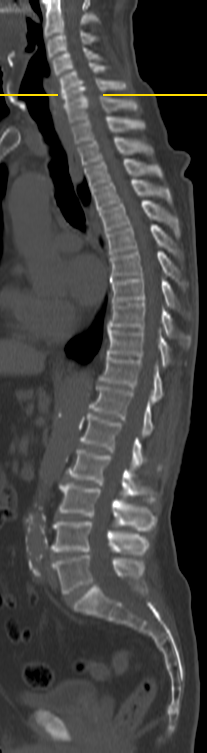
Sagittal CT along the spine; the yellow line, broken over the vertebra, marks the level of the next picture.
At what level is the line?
The slice is at C6.
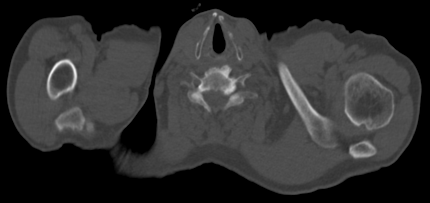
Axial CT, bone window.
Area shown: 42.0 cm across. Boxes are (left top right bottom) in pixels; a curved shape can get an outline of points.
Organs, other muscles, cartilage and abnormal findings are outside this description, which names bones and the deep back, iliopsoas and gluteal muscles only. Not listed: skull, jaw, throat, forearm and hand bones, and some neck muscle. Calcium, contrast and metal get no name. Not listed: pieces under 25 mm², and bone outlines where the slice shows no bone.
[{"structure": "C6 vertebra", "location": "outline 223,65 230,68 229,78 248,73 244,84 235,81 233,91 228,94 214,89 202,91 202,98 210,111 189,100 189,90 196,92 200,84 200,79 192,78 191,73 202,78 209,68 and (223 101 239 109) and (182 81 193 87)"}, {"structure": "part of C7", "location": "(229 92 256 103)"}, {"structure": "left clavicle", "location": "outline 280,61 286,65 311,107 338,125 331,133 333,145 318,143 308,131 280,77"}, {"structure": "right clavicle", "location": "(85 119 93 131)"}, {"structure": "left humerus", "location": "(342 72 394 130)"}, {"structure": "right humerus", "location": "(46 58 77 102)"}, {"structure": "left scapula", "location": "(349 140 376 158)"}, {"structure": "right scapula", "location": "(55 106 83 132)"}, {"structure": "left deep back muscles (part)", "location": "(225 110 248 140)"}, {"structure": "right deep back muscles (part)", "location": "(180 108 204 137)"}]